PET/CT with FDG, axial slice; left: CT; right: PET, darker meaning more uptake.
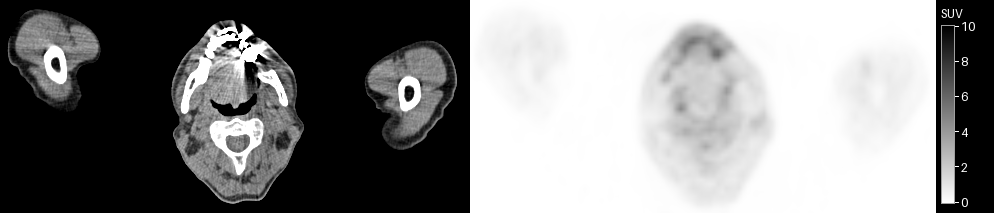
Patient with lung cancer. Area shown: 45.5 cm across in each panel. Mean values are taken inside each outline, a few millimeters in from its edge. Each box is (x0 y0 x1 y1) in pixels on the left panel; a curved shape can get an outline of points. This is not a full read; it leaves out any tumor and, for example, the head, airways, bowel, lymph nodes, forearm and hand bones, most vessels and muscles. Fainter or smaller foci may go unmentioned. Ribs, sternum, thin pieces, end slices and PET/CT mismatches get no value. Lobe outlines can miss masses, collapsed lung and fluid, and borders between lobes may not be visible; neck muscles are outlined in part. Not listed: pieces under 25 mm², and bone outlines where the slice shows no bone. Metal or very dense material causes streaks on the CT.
Level of the upper cervical spine.
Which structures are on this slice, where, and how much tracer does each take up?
Left humerus (399 75 420 110): SUVmean 0.4. Right humerus, (44 45 66 83), SUVmean 0.4. Cervical vertebra, (210 118 263 174), SUVmean 2.6.
Increased uptake at the level of the upper neck, over 4 cm in front of the spine, near the midline covers (203 33 260 64) (peak SUV 5.7 in this picture). Focal uptake at the level of the upper neck, right of the midline, in front of the spine, at (206 102 215 112): peak SUV 4.4 in this picture. Focal uptake at the level of the upper neck, left of the midline, in front of the spine, at (253 86 259 95): peak SUV 3.9 in this picture.